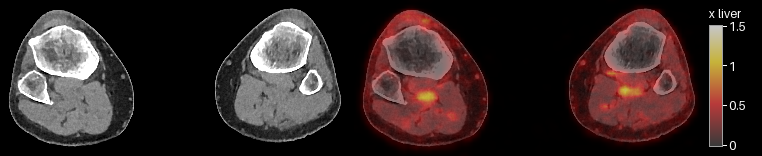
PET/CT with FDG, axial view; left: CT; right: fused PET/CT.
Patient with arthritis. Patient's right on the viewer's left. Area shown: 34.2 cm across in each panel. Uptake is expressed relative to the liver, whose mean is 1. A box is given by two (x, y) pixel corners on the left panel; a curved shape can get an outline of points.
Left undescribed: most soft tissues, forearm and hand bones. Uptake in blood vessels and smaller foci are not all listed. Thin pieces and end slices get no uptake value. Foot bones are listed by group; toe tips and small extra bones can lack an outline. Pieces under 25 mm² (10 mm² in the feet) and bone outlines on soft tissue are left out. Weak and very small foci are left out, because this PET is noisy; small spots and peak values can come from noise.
Lower legs.
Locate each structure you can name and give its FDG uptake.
The left fibula is at (300, 69)-(322, 94), mean uptake 0.1 times the liver's. Right fibula, (18, 71)-(50, 102), mean uptake 0.1 times the liver's. Left tibia, (251, 22)-(312, 73), mean uptake 0.1 times the liver's. Right tibia (28, 25)-(98, 79): mean uptake 0.1 times the liver's.